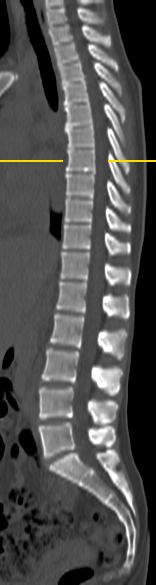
The yellow line on this side view shows where the following axial slice lies.
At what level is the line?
Level: T8.
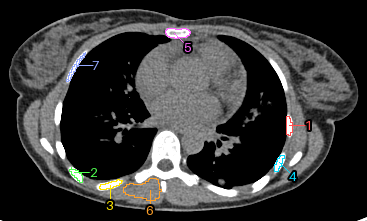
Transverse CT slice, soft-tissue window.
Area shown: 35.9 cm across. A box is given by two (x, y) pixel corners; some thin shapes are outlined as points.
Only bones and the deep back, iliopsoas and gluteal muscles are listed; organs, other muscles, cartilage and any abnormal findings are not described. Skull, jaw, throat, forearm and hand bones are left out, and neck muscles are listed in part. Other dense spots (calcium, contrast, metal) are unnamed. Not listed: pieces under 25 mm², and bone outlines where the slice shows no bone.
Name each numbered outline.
1: left rib 5
2: right rib 7
3: right rib 8
4: left rib 6
5: sternum
6: right paraspinal muscles
7: right rib 4
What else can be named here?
Part of T7: (161, 181)-(165, 190)
T8: outline (161, 132) (176, 137) (179, 144) (177, 166) (193, 178) (193, 185) (187, 185) (177, 176) (163, 179) (154, 174) (140, 182) (135, 180) (135, 175) (152, 165) (154, 141)
Left rib 4: (271, 61)-(287, 91)
Left rib 7: (253, 176)-(267, 191)
Left rib 8: (208, 186)-(235, 195) and (191, 176)-(197, 183)
Right rib 5: (56, 104)-(61, 125)
Right rib 6: (57, 142)-(64, 158)
Left scapula: (290, 152)-(301, 164)
Right scapula: (41, 138)-(52, 152)
Left paraspinal muscles: (168, 179)-(208, 202)